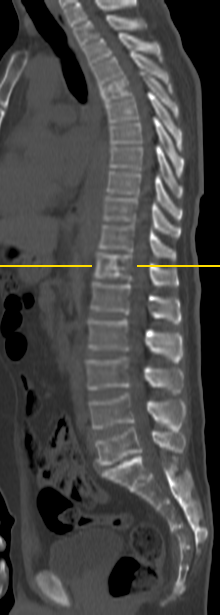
The yellow line on this side view shows where the following axial slice lies.
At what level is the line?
The slice is at T12.
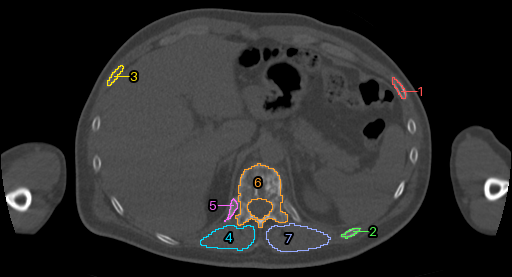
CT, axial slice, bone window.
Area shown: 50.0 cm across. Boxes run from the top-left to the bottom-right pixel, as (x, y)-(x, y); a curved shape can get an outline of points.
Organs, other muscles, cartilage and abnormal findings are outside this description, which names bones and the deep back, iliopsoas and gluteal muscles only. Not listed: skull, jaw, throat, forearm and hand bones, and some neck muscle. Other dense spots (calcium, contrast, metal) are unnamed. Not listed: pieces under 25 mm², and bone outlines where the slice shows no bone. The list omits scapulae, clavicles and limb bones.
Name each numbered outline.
1: left rib 7
2: left rib 11
3: right rib 7
4: right paraspinal muscles
5: right rib 12
6: T12
7: left paraspinal muscles
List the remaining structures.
Left rib 8: (408, 119)-(414, 133)
Left rib 9: (411, 148)-(417, 162)
Left rib 10: (395, 180)-(404, 198)
Left rib 12: (283, 199)-(300, 221)
Right rib 8: (92, 115)-(99, 130)
Right rib 9: (94, 155)-(100, 170)
Right rib 10: (111, 195)-(122, 214)
Right rib 11: (155, 232)-(176, 244)